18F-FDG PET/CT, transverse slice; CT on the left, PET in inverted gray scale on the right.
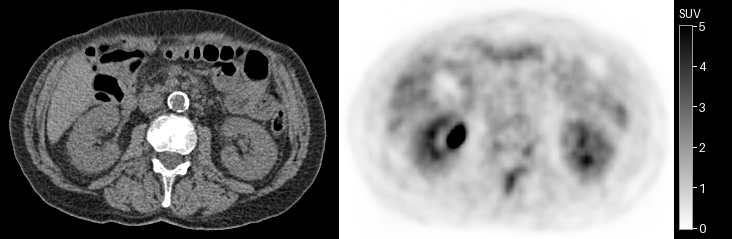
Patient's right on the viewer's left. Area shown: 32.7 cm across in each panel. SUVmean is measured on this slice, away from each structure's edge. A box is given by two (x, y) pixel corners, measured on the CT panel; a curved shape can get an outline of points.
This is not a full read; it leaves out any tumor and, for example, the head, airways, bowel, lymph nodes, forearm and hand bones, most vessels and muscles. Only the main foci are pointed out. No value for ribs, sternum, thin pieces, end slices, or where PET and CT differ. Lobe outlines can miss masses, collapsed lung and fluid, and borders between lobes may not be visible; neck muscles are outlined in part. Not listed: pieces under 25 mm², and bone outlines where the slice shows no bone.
Abdomen.
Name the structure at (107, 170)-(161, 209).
Right deep back muscles, SUVmean about 1.0.
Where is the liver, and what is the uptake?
At (47, 55)-(94, 141); SUVmean about 2.3.
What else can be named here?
Left kidney: (221, 118)-(277, 178); SUVmean about 2.8
Inferior vena cava: (139, 92)-(163, 112); SUVmean about 1.6
Right kidney: (67, 105)-(120, 172); SUVmean about 3.0
Vertebra: (147, 115)-(197, 154) and outline (155, 159) (169, 172) (188, 162) (184, 174) (176, 174) (172, 179) (168, 206) (162, 204) (165, 198) (164, 179) (160, 172) (155, 171); SUVmean about 1.8
Aorta: (167, 92)-(188, 111); SUVmean about 1.6
Left deep back muscles: (175, 175)-(231, 214); SUVmean about 0.9
Right psoas: (127, 125)-(144, 155); SUVmean about 0.8
Left psoas: (198, 128)-(209, 161)
Increased uptake in or close to the left kidney lies at (242, 137)-(244, 145) and (242, 155)-(252, 165); brightest of these: peak SUV 4.9 in this picture. On PET there is increased uptake at (87, 124)-(99, 139), (88, 142)-(99, 157) and (107, 124)-(126, 148), in or next to the right kidney (highest among them: peak over SUV 5, where the scale ends).